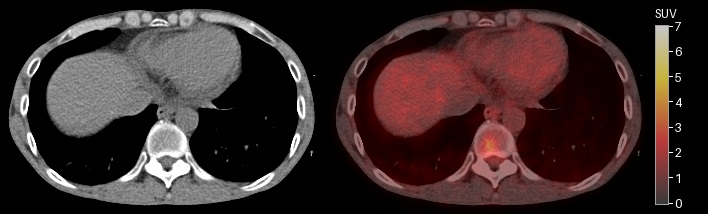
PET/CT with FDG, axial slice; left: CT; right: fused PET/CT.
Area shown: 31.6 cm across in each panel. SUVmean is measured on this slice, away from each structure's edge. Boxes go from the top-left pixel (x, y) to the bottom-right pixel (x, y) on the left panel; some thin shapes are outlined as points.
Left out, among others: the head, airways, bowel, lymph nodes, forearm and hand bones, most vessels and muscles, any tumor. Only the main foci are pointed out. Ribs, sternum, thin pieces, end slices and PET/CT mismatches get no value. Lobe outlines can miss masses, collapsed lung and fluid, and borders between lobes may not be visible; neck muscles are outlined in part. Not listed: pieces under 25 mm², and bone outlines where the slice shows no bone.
Lower chest and upper abdomen.
Outlined structures:
Liver: (49, 54) to (134, 130); SUVmean 1.7
Left lower lobe: (190, 58) to (297, 180); SUVmean 0.6
Right lower lobe: (27, 60) to (156, 184); SUVmean 0.7
Right middle lobe: (44, 29) to (117, 60)
Left upper lobe: (237, 29) to (282, 70)
Myocardium: outline (213, 29) (225, 29) (236, 35) (242, 49) (239, 67) (216, 90) (205, 94) (187, 93) (173, 75) (198, 41); SUVmean 1.5
Left ventricle: (195, 35) to (234, 79); SUVmean 1.5
Right ventricle: (141, 28) to (212, 74); SUVmean 1.2
Aorta: (175, 108) to (199, 131); SUVmean 1.2
Inferior vena cava: (118, 88) to (151, 114); SUVmean 0.9
Left deep back muscles: (173, 177) to (223, 200); SUVmean 0.7
Right deep back muscles: (115, 177) to (163, 199); SUVmean 0.6
Sternum: (152, 19) to (166, 25)
Vertebrae (parts of two levels): (170, 136) to (187, 156) and (145, 159) to (160, 167) and (173, 160) to (187, 167) and (145, 166) to (189, 185)
Right ribs: (27, 58) to (39, 76) and (21, 95) to (28, 116) and (27, 134) to (35, 154) and (120, 152) to (146, 181) and (47, 169) to (75, 188)
Left ribs: (258, 30) to (273, 42) and (289, 61) to (300, 82) and (297, 97) to (305, 119) and (289, 134) to (299, 157) and (186, 153) to (213, 179) and (241, 174) to (273, 190)